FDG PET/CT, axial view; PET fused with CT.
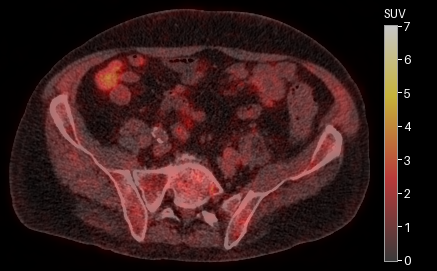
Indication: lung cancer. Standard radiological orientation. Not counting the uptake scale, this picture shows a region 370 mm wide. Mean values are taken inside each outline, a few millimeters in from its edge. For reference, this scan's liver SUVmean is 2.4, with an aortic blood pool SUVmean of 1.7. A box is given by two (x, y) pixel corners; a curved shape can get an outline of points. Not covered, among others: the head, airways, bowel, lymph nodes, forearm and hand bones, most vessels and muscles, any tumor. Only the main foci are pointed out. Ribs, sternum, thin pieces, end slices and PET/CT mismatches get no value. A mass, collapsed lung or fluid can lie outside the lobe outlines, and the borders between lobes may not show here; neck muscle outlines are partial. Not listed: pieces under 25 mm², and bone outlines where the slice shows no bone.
Pelvis.
The left iliac artery is at (224, 148)-(238, 162). The right iliac artery is at (152, 126)-(167, 142). The left iliac vein is at (218, 158)-(235, 176). Right iliac vein at (152, 143)-(166, 154). The left paraspinal muscles are at (190, 226)-(220, 247), mean SUV 0.8. Right paraspinal muscles, (148, 220)-(178, 242), mean SUV 0.9. Left gluteus maximus at (253, 226)-(267, 238). Right gluteus maximus, (71, 200)-(123, 236), mean SUV 0.6. Left gluteus medius outline (332, 162) (337, 162) (337, 174) (326, 187) (284, 208) (271, 219) (256, 224) (256, 212) (270, 195) (308, 179): mean SUV 0.7. Right gluteus medius, (45, 129)-(118, 207), mean SUV 0.9. The left iliacus muscle is at outline (313, 142) (314, 151) (306, 167) (263, 187) (248, 187) (248, 182) (262, 168) (297, 154), mean SUV 0.9. Left psoas muscle, (239, 134)-(267, 167), mean SUV 0.8. Right iliopsoas muscle (75, 115)-(149, 167): mean SUV 0.7. The left iliac bone is at outline (327, 123) (340, 134) (338, 156) (311, 173) (284, 181) (265, 194) (252, 212) (243, 236) (237, 244) (225, 248) (228, 222) (245, 198) (245, 191) (264, 191) (280, 182) (281, 178) (303, 171) (312, 161), mean SUV 1.5. Right iliac bone outline (62, 92) (67, 92) (75, 130) (84, 147) (105, 166) (131, 172) (132, 182) (147, 214) (143, 241) (133, 238) (113, 180) (89, 154) (68, 141) (51, 116) (51, 100): mean SUV 1.5. Sacrum, (133, 154)-(221, 219) and (219, 191)-(244, 213) and (201, 212)-(215, 222), mean SUV 1.7.